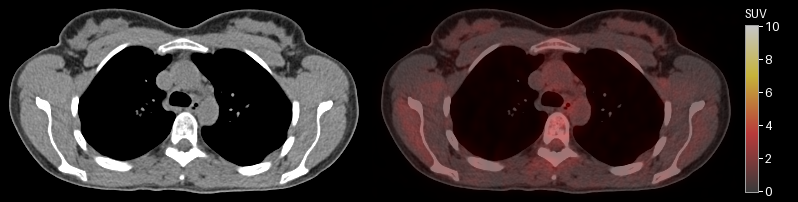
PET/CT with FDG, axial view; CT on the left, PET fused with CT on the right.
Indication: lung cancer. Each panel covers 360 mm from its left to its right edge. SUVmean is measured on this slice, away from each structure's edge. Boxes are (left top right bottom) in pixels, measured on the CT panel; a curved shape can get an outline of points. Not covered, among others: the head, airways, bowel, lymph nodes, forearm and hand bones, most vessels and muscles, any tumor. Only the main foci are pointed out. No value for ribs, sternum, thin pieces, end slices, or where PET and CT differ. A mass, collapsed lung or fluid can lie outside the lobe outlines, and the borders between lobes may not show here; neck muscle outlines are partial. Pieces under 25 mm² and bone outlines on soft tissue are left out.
Thoracic level.
[{"structure": "left lower lobe", "location": "outline 202,133 264,156 253,164 237,164 212,149"}, {"structure": "right lower lobe", "location": "outline 165,136 158,144 133,158 117,159 109,156 120,151 147,145"}, {"structure": "left upper lobe", "location": "(194 49 291 155)", "uptake": "SUVmean about 0.5"}, {"structure": "right upper lobe", "location": "(78 48 174 155)", "uptake": "SUVmean about 0.4"}, {"structure": "aorta", "location": "(172 63 199 88) and (195 97 219 124)", "uptake": "SUVmean about 1.3"}, {"structure": "left deep back muscles", "location": "(188 159 218 179)", "uptake": "SUVmean about 0.9"}, {"structure": "right deep back muscles", "location": "(148 159 179 179)", "uptake": "SUVmean about 1.4"}, {"structure": "left scapula", "location": "outline 326,101 330,101 331,106 319,117 319,135 304,162 306,172 281,182 281,176 300,164 315,140 317,109"}, {"structure": "right scapula", "location": "outline 37,98 49,104 50,131 57,149 71,166 85,172 85,179 60,170 61,158 48,132 49,119 46,112 37,105"}, {"structure": "sternum", "location": "(161 38 205 51)"}, {"structure": "vertebra", "location": "(172 113 196 145) and (166 148 210 164)", "uptake": "SUVmean about 2.3"}, {"structure": "right ribs", "location": "(100 45 124 65) and (72 97 77 116) and (75 131 85 150) and (97 157 130 170)"}, {"structure": "left ribs", "location": "(248 51 267 68) and (292 103 298 124) and (282 137 291 155) and (239 163 268 175)"}]